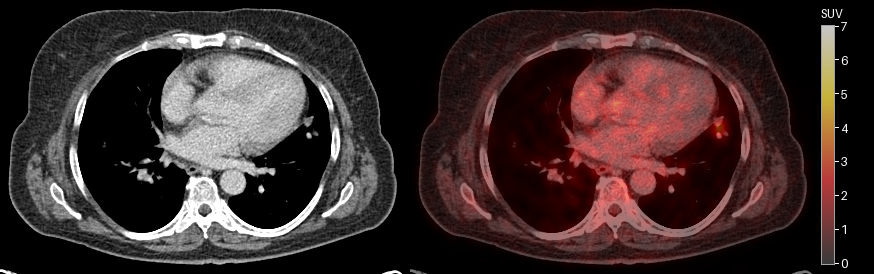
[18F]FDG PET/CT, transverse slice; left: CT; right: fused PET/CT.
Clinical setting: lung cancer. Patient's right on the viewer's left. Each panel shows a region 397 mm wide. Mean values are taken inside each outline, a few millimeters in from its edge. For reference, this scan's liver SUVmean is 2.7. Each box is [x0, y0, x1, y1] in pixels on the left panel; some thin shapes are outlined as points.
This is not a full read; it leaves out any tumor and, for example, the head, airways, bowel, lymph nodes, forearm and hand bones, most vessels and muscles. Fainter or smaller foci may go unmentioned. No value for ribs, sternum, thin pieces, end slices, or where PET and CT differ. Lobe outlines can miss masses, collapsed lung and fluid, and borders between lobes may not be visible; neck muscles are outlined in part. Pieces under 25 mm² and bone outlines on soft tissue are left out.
Thoracic level.
Anatomy and uptake:
- Left lower lobe: [228, 134, 331, 227]; SUVmean 0.6, well below the liver
- Right lower lobe: [78, 108, 187, 232]; SUVmean 0.6, well below the liver
- Right middle lobe: [85, 49, 181, 142]; SUVmean 0.5, well below the liver
- Left upper lobe: [304, 77, 329, 135] and [272, 131, 305, 150]
- Myocardium: outline 273,69 289,69 300,77 304,86 303,108 288,135 267,147 255,148 245,139 271,133 285,121 295,104 295,86 288,78 279,76 268,81 244,104 238,104 225,94; SUVmean 1.4, below the liver
- Left atrium: [178, 119, 243, 164]; SUVmean 1.9, below the liver
- Right atrium: [161, 73, 195, 121]; SUVmean 2.0, below the liver
- Left ventricle: [221, 77, 295, 138]; SUVmean 1.6, below the liver
- Right ventricle: [187, 54, 275, 93]; SUVmean 1.4, below the liver
- Aorta: [219, 169, 246, 195] and [193, 91, 221, 113]; SUVmean 2.1, below the liver
- Left deep back muscles: [210, 225, 243, 244]; SUVmean 0.9
- Right deep back muscles: [170, 226, 201, 244]; SUVmean 0.9
- Left scapula: [323, 183, 352, 215]
- Right scapula: [50, 184, 79, 217]
- Sternum: [191, 34, 222, 47]
- Vertebrae (parts of two levels): [176, 178, 235, 232] and [197, 222, 210, 232]; SUVmean 2.0
- Right ribs: [115, 43, 146, 61] and [75, 96, 84, 125] and [70, 148, 84, 195] and outline 185,202 188,209 172,233 141,239 132,238 125,233 143,234 162,228 179,213
- Left ribs: [264, 46, 297, 64] and [319, 86, 332, 110] and [332, 128, 338, 159] and outline 319,188 320,195 308,215 280,235 240,232 221,208 223,201 248,225 259,230 275,230 294,220